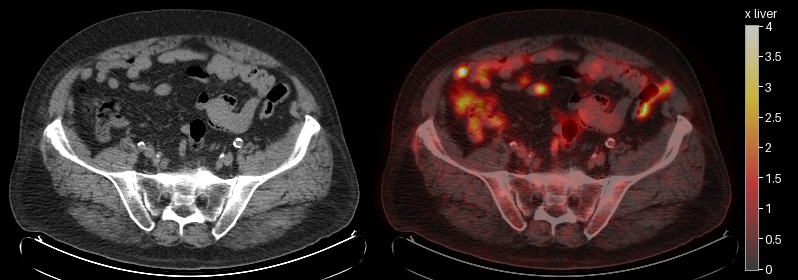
PET/CT with FDG, axial view; CT on the left, PET fused with CT on the right.
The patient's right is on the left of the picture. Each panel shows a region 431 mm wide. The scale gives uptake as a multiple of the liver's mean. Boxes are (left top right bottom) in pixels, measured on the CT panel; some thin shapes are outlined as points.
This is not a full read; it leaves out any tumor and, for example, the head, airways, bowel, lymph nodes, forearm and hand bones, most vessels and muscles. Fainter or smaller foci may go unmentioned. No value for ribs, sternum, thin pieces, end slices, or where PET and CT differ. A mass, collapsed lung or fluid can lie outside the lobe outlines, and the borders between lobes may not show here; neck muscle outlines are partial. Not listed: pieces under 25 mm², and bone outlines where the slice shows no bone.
The slice passes through the pelvis.
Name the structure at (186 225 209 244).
Left deep back muscles, mean uptake 0.5 times the liver's.
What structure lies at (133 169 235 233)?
Sacrum, mean uptake 0.6 times the liver's.
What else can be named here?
Left iliac artery: (233 138 242 147)
Right iliac vein: (144 146 154 157)
Right iliac artery: (137 142 144 149)
Right iliopsoas: (69 135 136 170); mean uptake 0.4 times the liver's
Right ilium: outline 57,119 69,147 78,158 108,172 133,173 132,187 153,222 150,230 144,230 131,218 111,180 62,155 50,138 44,135 44,130; mean uptake 0.8 times the liver's
Right gluteus medius: (45 153 121 210); mean uptake 0.4 times the liver's
Left iliopsoas: (237 121 302 174); mean uptake 0.3 times the liver's
Right gluteus maximus: (70 205 135 242); mean uptake 0.3 times the liver's
Left ilium: outline 306,116 314,119 319,129 310,136 300,160 258,185 234,224 217,239 212,230 231,198 238,178 260,176 287,162 296,151; mean uptake 0.7 times the liver's
Left iliac vein: (222 153 232 165)
Right deep back muscles: (155 220 176 242); mean uptake 0.4 times the liver's
Left gluteus maximus: (228 208 303 246); mean uptake 0.2 times the liver's
Left gluteus medius: (247 143 329 213); mean uptake 0.3 times the liver's
There is increased uptake outside the named organs at (85 94 110 111), (267 103 277 116), (85 66 96 76), (163 85 174 93), (288 84 297 93) and (99 117 105 128) (brightest of these: peak above 4 times the liver's mean, the top of the scale).